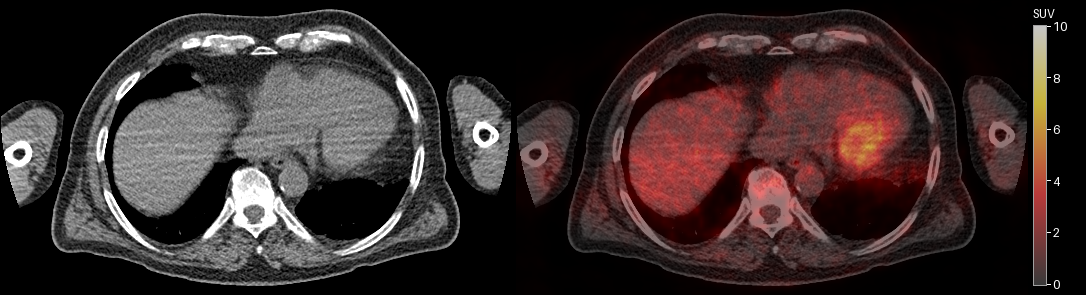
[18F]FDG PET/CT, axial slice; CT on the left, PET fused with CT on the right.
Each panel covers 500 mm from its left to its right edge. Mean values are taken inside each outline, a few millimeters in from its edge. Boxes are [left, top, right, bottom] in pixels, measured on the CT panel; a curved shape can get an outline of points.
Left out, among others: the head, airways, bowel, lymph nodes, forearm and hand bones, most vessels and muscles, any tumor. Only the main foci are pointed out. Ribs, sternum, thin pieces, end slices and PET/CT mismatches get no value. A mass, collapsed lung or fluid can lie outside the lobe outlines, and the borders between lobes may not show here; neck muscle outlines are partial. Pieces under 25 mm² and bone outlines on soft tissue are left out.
Level of the lung bases and upper abdomen.
Anatomy and uptake:
- Liver: [114, 93, 231, 212]; SUVmean 2.5
- Left lower lobe: [295, 179, 400, 242]; SUVmean 0.5
- Right lower lobe: outline 135,86 160,89 168,94 138,102 123,116 114,132 111,174 117,191 127,204 143,215 171,215 191,199 215,164 227,164 234,159 240,163 228,178 216,217 196,237 182,243 158,242 141,232 127,219 112,191 106,166 107,139 121,99; SUVmean 0.8
- Right middle lobe: [137, 66, 197, 92]; SUVmean 0.6
- Left upper lobe: [391, 179, 407, 199]
- Myocardium: [314, 104, 396, 171]; SUVmean 3.0
- Right atrium: [251, 87, 307, 146]; SUVmean 1.3
- Right ventricle: [284, 70, 390, 128]; SUVmean 1.6
- Aorta: [278, 164, 307, 195]; SUVmean 1.8
- Inferior vena cava: [232, 132, 280, 157]; SUVmean 1.3
- Left deep back muscles: [263, 232, 311, 263]; SUVmean 0.6
- Right deep back muscles: [203, 232, 251, 263]; SUVmean 0.7
- Left humerus: [473, 122, 498, 147]; SUVmean 1.0
- Right humerus: [4, 141, 31, 166]; SUVmean 0.8
- Sternum: [252, 47, 275, 53]
- Vertebrae (parts of two levels): [232, 169, 274, 220] and [234, 220, 274, 235]
- Right ribs: [115, 73, 139, 100] and [97, 129, 106, 162] and outline 104,192 113,196 125,219 140,237 159,251 143,245 121,225 107,203 and outline 228,199 232,203 232,213 213,235 202,240 206,231 220,215
- Left ribs: outline 397,78 405,84 413,98 414,106 416,107 416,123 409,111 406,99 398,88 and [411, 147, 422, 192] and outline 278,198 310,235 311,242 291,230 277,213 275,202 and outline 398,213 399,217 393,226 376,242 348,254 335,252 348,249 365,240